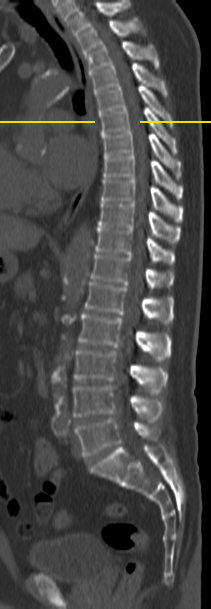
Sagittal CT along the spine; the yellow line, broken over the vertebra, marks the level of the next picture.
The line runs through the body of T6.
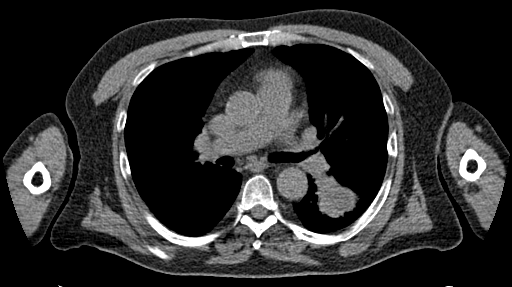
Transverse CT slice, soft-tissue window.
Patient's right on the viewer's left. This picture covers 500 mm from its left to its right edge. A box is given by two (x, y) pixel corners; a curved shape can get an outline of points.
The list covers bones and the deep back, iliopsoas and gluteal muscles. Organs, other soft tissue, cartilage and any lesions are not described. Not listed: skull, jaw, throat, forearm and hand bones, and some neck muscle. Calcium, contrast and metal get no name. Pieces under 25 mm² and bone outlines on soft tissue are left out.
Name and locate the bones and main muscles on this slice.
[{"structure": "part of T5", "location": "(254, 240)-(260, 247)"}, {"structure": "T6 vertebra", "location": "(241, 176)-(274, 208) and (240, 216)-(276, 235)"}, {"structure": "left 4th rib", "location": "(349, 49)-(373, 68)"}, {"structure": "left 5th rib", "location": "(383, 96)-(393, 113)"}, {"structure": "left 6th rib", "location": "(388, 132)-(396, 156)"}, {"structure": "left 7th rib", "location": "outline (388, 180) (387, 195) (377, 212) (347, 239) (313, 242) (298, 238) (276, 213) (312, 233) (339, 236) (347, 233) (363, 216)"}, {"structure": "right 4th rib", "location": "(134, 65)-(153, 84)"}, {"structure": "right 5th rib", "location": "(118, 112)-(125, 130)"}, {"structure": "right 6th rib", "location": "(120, 152)-(130, 178)"}, {"structure": "right 7th rib", "location": "outline (147, 217) (151, 217) (167, 231) (181, 237) (199, 239) (219, 233) (205, 243) (180, 244) (161, 235)"}, {"structure": "sternum", "location": "(238, 31)-(270, 46)"}, {"structure": "left humerus", "location": "(459, 149)-(485, 180)"}, {"structure": "right humerus", "location": "(24, 162)-(50, 193)"}, {"structure": "right scapula", "location": "(151, 248)-(166, 257)"}, {"structure": "left deep back muscles", "location": "(263, 228)-(302, 255)"}, {"structure": "right deep back muscles", "location": "(218, 228)-(251, 253)"}]